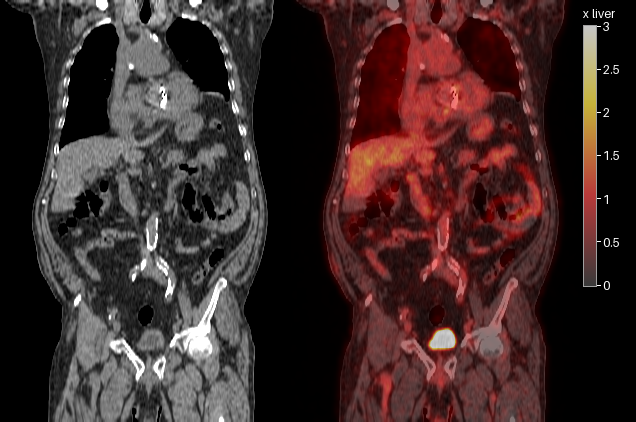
PET/CT with FDG, coronal slice; left: CT; right: fused PET/CT.
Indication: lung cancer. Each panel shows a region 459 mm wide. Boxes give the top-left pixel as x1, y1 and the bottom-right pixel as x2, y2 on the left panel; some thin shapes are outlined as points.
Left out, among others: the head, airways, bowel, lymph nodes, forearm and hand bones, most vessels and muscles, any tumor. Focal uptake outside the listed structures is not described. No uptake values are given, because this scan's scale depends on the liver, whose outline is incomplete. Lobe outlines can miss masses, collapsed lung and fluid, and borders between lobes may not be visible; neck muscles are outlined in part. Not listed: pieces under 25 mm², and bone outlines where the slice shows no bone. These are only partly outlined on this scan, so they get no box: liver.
The plane lies in the middle of the trunk.
The urinary bladder is at x1=137 y1=331 x2=164 y2=349. Gallbladder: x1=83 y1=169 x2=104 y2=183. Right lower lobe at outline 104,116 107,116 107,127 102,133 89,133 88,137 77,137 76,140 70,140 69,143 59,146 61,134 72,134 73,131 79,131 80,128 85,128 90,122 96,122 97,119 103,119. Right middle lobe: x1=61 y1=81 x2=110 y2=133. The left upper lobe is at x1=167 y1=19 x2=229 y2=99. Right upper lobe at x1=70 y1=25 x2=118 y2=87. Pancreas at x1=167 y1=150 x2=183 y2=165. Stomach: x1=174 y1=113 x2=203 y2=140. The left thyroid lobe is at x1=149 y1=0 x2=164 y2=24. The right thyroid lobe is at x1=124 y1=0 x2=139 y2=24. The myocardium is at x1=160 y1=78 x2=197 y2=121. Left atrium: x1=130 y1=88 x2=163 y2=118. Right atrium: x1=110 y1=88 x2=134 y2=130. The left ventricle is at x1=160 y1=88 x2=186 y2=115. Aorta at x1=136 y1=38 x2=159 y2=62 and x1=146 y1=209 x2=157 y2=246 and x1=128 y1=47 x2=140 y2=65. Left iliac artery: outline 159,259 163,259 163,262 169,266 175,278 169,302 165,296 168,278 163,269 157,265. Left iliac or femoral artery at x1=178 y1=319 x2=181 y2=324. The right common iliac artery is at outline 147,250 148,255 145,265 140,269 140,271 137,272 137,274 134,275 134,277 130,277 130,269 133,269 134,266 139,266 140,263 143,262. Right iliac artery at x1=108 y1=309 x2=116 y2=324. Left iliac vein at outline 148,259 151,259 153,268 158,269 158,271 162,272 164,275 166,281 164,287 164,284 159,283 152,272 149,271 147,265. The left external iliac or femoral vein is at x1=173 y1=322 x2=178 y2=330. Right iliac or femoral vein at x1=113 y1=322 x2=119 y2=333. The inferior vena cava is at x1=140 y1=234 x2=144 y2=252 and x1=130 y1=128 x2=133 y2=137. Portal and splenic vein: x1=126 y1=169 x2=140 y2=174 and x1=162 y1=163 x2=167 y2=168. Pulmonary artery: x1=137 y1=56 x2=167 y2=74. Left gluteus medius at x1=227 y1=294 x2=238 y2=330. The left gluteus minimus is at x1=215 y1=294 x2=229 y2=337. Left iliopsoas: x1=180 y1=288 x2=214 y2=327 and x1=205 y1=350 x2=219 y2=380. Right iliopsoas at x1=77 y1=306 x2=107 y2=368. Left hip bone around the acetabulum at outline 220,278 224,278 226,283 225,287 219,291 214,312 209,319 209,330 206,330 205,333 195,333 189,349 177,349 176,346 170,346 175,334 180,334 181,331 186,331 187,328 198,327 212,302 216,284. The left pubic bone is at x1=153 y1=356 x2=164 y2=380. The right pubic bone is at outline 111,341 125,341 129,349 141,359 143,371 137,380 137,369 132,359 129,358 126,352 115,352 114,349 111,349. Right ilium: x1=74 y1=294 x2=80 y2=305. Left clavicle at x1=190 y1=0 x2=200 y2=5. The right clavicle is at x1=97 y1=0 x2=107 y2=8. The left femur is at x1=188 y1=338 x2=211 y2=355 and x1=219 y1=416 x2=223 y2=421. Right ribs: x1=98 y1=19 x2=109 y2=24 and x1=83 y1=31 x2=88 y2=37 and x1=73 y1=47 x2=80 y2=52 and x1=68 y1=59 x2=72 y2=65 and x1=64 y1=78 x2=68 y2=87 and x1=63 y1=97 x2=67 y2=105 and x1=59 y1=119 x2=63 y2=127 and x1=54 y1=144 x2=58 y2=155 and x1=52 y1=169 x2=55 y2=177. Left ribs: x1=182 y1=16 x2=192 y2=21 and x1=204 y1=22 x2=208 y2=27 and x1=221 y1=47 x2=226 y2=52 and x1=225 y1=63 x2=230 y2=68 and x1=228 y1=81 x2=233 y2=90 and x1=232 y1=103 x2=238 y2=112 and x1=239 y1=125 x2=245 y2=137 and x1=245 y1=150 x2=249 y2=162 and x1=253 y1=188 x2=255 y2=193.